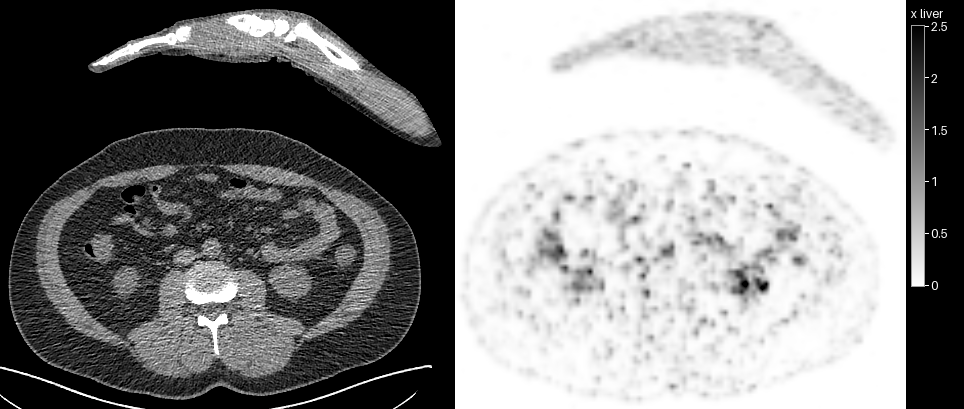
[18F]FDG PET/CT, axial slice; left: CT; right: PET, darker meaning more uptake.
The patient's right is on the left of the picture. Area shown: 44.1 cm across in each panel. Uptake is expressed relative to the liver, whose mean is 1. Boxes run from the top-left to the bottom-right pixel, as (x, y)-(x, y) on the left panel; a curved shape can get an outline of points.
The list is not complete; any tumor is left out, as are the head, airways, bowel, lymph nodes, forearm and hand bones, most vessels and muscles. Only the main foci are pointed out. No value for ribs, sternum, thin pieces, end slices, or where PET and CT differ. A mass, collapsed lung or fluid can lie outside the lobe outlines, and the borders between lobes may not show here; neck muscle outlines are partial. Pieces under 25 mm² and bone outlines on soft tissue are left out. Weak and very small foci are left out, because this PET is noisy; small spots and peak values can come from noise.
Abdominal level.
Left kidney, (269, 265)-(312, 298), mean uptake 1.3 times the liver's. The right kidney is at (109, 266)-(139, 298), mean uptake 1.1 times the liver's. The aorta is at (201, 239)-(220, 258), mean uptake 1.1 times the liver's. Inferior vena cava, (173, 248)-(194, 265), mean uptake 0.8 times the liver's. Left deep back muscles (222, 323)-(290, 373): mean uptake 0.1 times the liver's. The right deep back muscles are at (140, 326)-(211, 374), mean uptake 0.2 times the liver's. Left psoas, (239, 270)-(264, 309), mean uptake 0.2 times the liver's. The right psoas is at (160, 272)-(184, 317), mean uptake 0.2 times the liver's. Vertebra at (186, 284)-(236, 303) and outline (222, 315) (225, 315) (227, 322) (220, 323) (216, 327) (218, 353) (215, 353) (214, 337) (211, 329) (207, 325) (200, 325) (199, 317) (214, 321).
On PET there is increased uptake at (286, 280)-(293, 288) and (303, 282)-(311, 290), in or next to the left kidney (highest among them: peak above 2.5 times the liver's mean, the top of the scale).